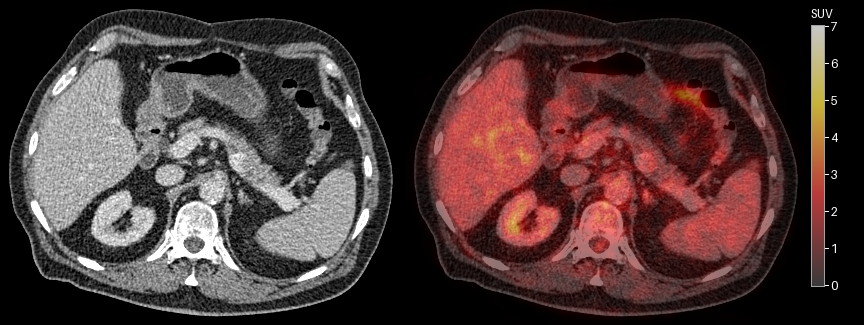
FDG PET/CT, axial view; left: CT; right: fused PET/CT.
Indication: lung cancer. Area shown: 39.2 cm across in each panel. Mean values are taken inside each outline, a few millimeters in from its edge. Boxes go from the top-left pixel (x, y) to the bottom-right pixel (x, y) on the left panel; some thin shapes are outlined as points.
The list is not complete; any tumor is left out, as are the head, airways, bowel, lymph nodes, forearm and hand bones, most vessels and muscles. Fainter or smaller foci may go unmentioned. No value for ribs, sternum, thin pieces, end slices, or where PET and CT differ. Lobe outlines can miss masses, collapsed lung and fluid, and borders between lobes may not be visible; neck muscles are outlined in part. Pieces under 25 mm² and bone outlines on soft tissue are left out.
Abdominal level.
| Structure | Location | Uptake |
|---|---|---|
| left adrenal gland | (237, 188) to (252, 206) | - |
| right kidney | (91, 192) to (155, 246) | SUVmean 2.8, above the liver |
| liver | (33, 59) to (141, 229) | SUVmean 2.3 |
| pancreas | outline (197, 118) (207, 119) (210, 125) (221, 122) (235, 128) (255, 150) (261, 163) (269, 165) (269, 171) (278, 183) (274, 186) (254, 180) (242, 164) (241, 155) (221, 129) (213, 127) (201, 135) (182, 135) (179, 131) (181, 125) | SUVmean 1.6, below the liver |
| spleen | (256, 167) to (355, 260) | SUVmean 1.9, below the liver |
| stomach | (140, 48) to (283, 160) | SUVmean 1.0, below the liver |
| aorta | (199, 179) to (224, 203) | SUVmean 2.4, similar to the liver |
| inferior vena cava | (154, 164) to (184, 184) | SUVmean 1.4, below the liver |
| portal and splenic vein | outline (230, 150) (240, 155) (241, 164) (254, 181) (283, 188) (285, 195) (296, 199) (296, 206) (285, 211) (272, 197) (251, 186) (231, 166) and (165, 135) to (198, 158) and (205, 128) to (227, 141) | SUVmean 1.9, below the liver |
| left deep back muscles | (197, 265) to (269, 300) | SUVmean 0.8 |
| right deep back muscles | (114, 261) to (186, 289) | SUVmean 0.9 |
| vertebrae (parts of two levels) | (168, 202) to (220, 263) and (185, 273) to (196, 284) | SUVmean 2.3 |
| right ribs | (53, 76) to (68, 94) and (30, 133) to (36, 154) and (31, 202) to (49, 231) and (148, 234) to (171, 260) and (79, 258) to (103, 269) | - |
| left ribs | (350, 115) to (360, 126) and (365, 156) to (370, 177) and (351, 210) to (367, 238) and (215, 238) to (236, 268) and (296, 267) to (324, 281) | - |
Increased uptake in or close to the right kidney lies at (107, 220) to (110, 229); peak SUV 4.2 in this picture.